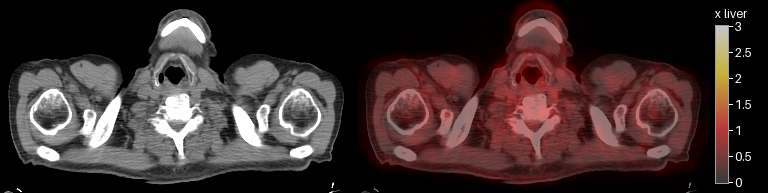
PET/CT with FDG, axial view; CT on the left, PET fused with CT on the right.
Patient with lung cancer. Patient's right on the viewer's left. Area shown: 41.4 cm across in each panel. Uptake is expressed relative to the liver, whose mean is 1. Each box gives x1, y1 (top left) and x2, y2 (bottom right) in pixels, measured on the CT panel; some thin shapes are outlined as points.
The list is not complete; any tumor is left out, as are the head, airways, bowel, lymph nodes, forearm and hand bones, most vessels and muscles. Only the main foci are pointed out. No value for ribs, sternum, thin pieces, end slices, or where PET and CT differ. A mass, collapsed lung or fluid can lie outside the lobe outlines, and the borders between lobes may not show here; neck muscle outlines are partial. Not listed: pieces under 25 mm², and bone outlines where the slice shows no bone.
Level of the lower cervical spine.
On this slice:
Left deep back muscles (part): x1=185 y1=132 x2=206 y2=158; mean uptake 0.5 times the liver's
Right deep back muscles (part): x1=145 y1=134 x2=171 y2=158; mean uptake 0.5 times the liver's
Left clavicle: x1=235 y1=108 x2=263 y2=146; mean uptake 0.3 times the liver's
Right clavicle: x1=86 y1=98 x2=119 y2=148; mean uptake 0.4 times the liver's
Left humerus: x1=279 y1=88 x2=319 y2=136; mean uptake 0.4 times the liver's
Right humerus: x1=30 y1=88 x2=71 y2=134; mean uptake 0.4 times the liver's
Left scapula: x1=257 y1=106 x2=268 y2=135 and x1=291 y1=145 x2=312 y2=157
Right scapula: x1=79 y1=111 x2=95 y2=138 and x1=37 y1=146 x2=58 y2=160
Cervical vertebrae (parts of two levels): x1=156 y1=95 x2=200 y2=117 and outline 197,116 202,121 183,137 182,157 179,156 175,141 159,132 149,121 154,118 164,120 172,130 178,132 and x1=165 y1=116 x2=189 y2=120; mean uptake 0.7 times the liver's